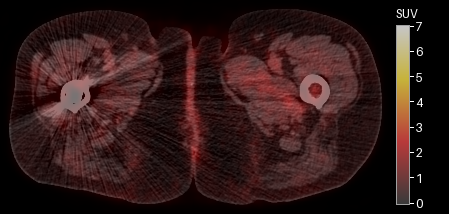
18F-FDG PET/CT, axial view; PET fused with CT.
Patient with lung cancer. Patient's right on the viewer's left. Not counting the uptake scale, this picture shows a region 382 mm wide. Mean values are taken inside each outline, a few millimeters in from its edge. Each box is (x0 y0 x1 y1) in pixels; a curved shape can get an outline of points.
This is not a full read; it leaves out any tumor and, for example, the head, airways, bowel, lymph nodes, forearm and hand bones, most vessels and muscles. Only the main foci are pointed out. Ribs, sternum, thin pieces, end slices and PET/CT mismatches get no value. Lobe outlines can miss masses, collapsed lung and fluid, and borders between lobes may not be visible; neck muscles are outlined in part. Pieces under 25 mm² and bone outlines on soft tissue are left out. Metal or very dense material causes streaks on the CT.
Upper thighs.
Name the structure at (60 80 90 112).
Right femur, SUVmean about 0.5.
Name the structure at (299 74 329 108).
Left femur, SUVmean about 1.1.
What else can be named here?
Right gluteus maximus: (57 134 120 178); SUVmean about 0.6
Left gluteus maximus: (279 125 327 180); SUVmean about 0.6